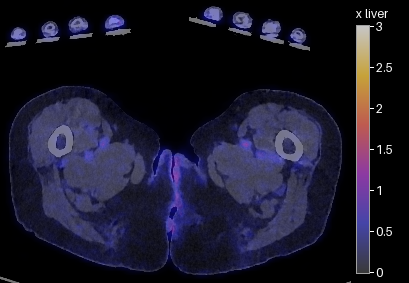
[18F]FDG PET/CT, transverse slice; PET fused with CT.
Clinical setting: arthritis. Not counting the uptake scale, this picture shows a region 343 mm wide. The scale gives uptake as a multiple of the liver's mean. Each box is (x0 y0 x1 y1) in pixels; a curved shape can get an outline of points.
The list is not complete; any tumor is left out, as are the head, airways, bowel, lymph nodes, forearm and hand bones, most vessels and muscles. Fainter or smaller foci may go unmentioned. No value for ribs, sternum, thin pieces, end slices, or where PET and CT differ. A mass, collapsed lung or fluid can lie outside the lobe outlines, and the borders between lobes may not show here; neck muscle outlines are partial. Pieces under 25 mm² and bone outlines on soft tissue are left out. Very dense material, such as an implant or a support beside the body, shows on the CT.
Upper thighs.
The left gluteus maximus is at (261 178 306 242), mean uptake 0.2 times the liver's. Right gluteus maximus, outline 51,189 60,194 92,229 93,236 74,231 51,213 48,205, mean uptake 0.3 times the liver's. The left femur is at (275 128 304 161), mean uptake 0.2 times the liver's. Right femur, (48 123 73 156), mean uptake 0.3 times the liver's.